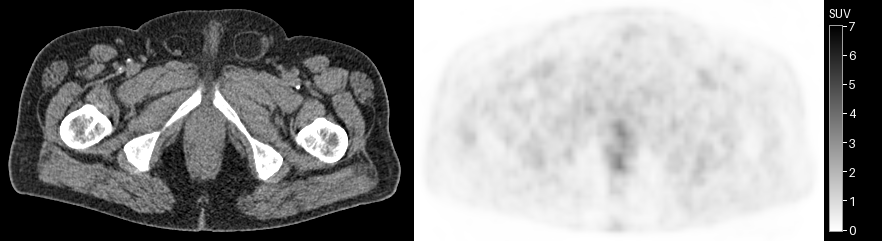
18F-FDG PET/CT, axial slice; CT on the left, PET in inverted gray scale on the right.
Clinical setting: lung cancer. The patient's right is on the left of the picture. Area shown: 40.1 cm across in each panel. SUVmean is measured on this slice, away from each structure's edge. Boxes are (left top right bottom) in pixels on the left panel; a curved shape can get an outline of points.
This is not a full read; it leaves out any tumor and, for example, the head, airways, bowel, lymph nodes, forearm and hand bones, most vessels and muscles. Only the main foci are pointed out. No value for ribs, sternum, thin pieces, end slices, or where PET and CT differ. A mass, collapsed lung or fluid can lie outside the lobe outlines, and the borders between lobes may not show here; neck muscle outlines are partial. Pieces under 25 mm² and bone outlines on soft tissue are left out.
Pelvis.
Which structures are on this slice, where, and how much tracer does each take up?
On this slice:
Left gluteus maximus: (242 167 370 215); SUVmean 0.7
Right gluteus maximus: (43 152 172 211); SUVmean 0.6
Left iliopsoas: (303 99 322 118); SUVmean 0.8
Right iliopsoas: (89 84 110 107); SUVmean 0.9
Left ischium and pubic bone: outline 216,87 250,137 269,145 281,156 279,168 265,180 257,172 251,145 214,104; SUVmean 1.1
Right ischium: (125 132 159 171); SUVmean 0.9
Right pubic bone: outline 199,88 201,95 199,103 166,126 166,122 173,117 180,105
Left femur: (297 118 347 163); SUVmean 0.7
Right femur: (59 104 110 149); SUVmean 0.7